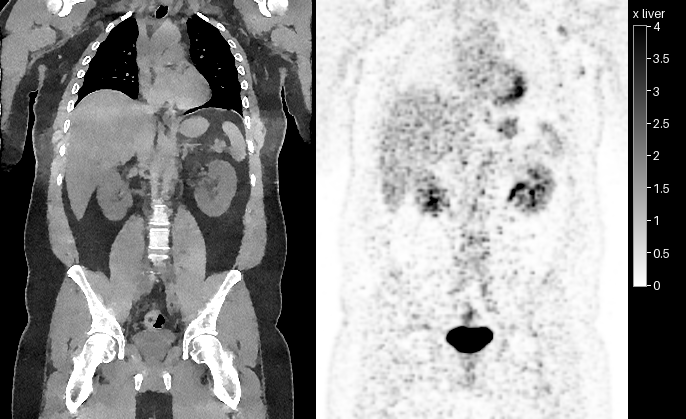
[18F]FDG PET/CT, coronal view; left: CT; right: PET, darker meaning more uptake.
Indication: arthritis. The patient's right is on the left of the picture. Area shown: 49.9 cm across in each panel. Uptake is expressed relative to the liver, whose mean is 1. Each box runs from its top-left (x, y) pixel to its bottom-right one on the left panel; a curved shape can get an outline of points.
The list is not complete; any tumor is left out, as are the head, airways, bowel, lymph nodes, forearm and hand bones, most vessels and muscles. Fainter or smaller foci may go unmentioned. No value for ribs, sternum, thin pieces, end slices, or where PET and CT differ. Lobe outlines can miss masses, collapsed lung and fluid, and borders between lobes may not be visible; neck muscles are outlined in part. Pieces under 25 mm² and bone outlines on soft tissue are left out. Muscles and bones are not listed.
The plane lies in the middle of the trunk.
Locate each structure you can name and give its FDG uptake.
[{"structure": "left adrenal gland", "location": "(182, 145) to (188, 158)"}, {"structure": "urinary bladder", "location": "(133, 330) to (174, 353)", "uptake": "peak above 4 times the liver's mean, the top of the scale"}, {"structure": "left kidney", "location": "(194, 160) to (235, 215)", "uptake": "mean uptake 1.9 times the liver's"}, {"structure": "right kidney", "location": "(96, 170) to (131, 219)", "uptake": "mean uptake 1.9 times the liver's"}, {"structure": "liver", "location": "(65, 89) to (142, 218) and (151, 116) to (154, 129)", "uptake": "mean uptake on this slice 1.0 times the whole liver's mean"}, {"structure": "left lower lobe", "location": "(198, 100) to (242, 114) and (186, 108) to (196, 112)"}, {"structure": "right lower lobe", "location": "outline (81, 85) (120, 86) (124, 89) (137, 90) (137, 97) (133, 98) (118, 88) (94, 88) (82, 95) (75, 103) (77, 90)"}, {"structure": "right middle lobe", "location": "(82, 60) to (137, 89)", "uptake": "mean uptake 0.3 times the liver's"}, {"structure": "left upper lobe", "location": "(187, 15) to (240, 102)", "uptake": "mean uptake 0.3 times the liver's"}, {"structure": "right upper lobe", "location": "(90, 18) to (137, 65)", "uptake": "mean uptake 0.2 times the liver's"}, {"structure": "pancreas", "location": "(212, 141) to (223, 152)"}, {"structure": "spleen", "location": "(222, 120) to (245, 159)", "uptake": "mean uptake 1.1 times the liver's"}, {"structure": "stomach", "location": "(180, 115) to (209, 137)", "uptake": "mean uptake 1.6 times the liver's"}, {"structure": "right thyroid lobe", "location": "(149, 3) to (153, 9)"}, {"structure": "myocardium", "location": "outline (186, 68) (195, 68) (201, 71) (207, 81) (209, 94) (203, 103) (183, 109) (179, 108) (177, 103) (190, 103) (199, 97) (202, 90) (200, 89) (200, 84) (192, 75) (185, 75)", "uptake": "mean uptake 2.1 times the liver's"}, {"structure": "left atrium", "location": "(155, 70) to (184, 102)", "uptake": "mean uptake 1.1 times the liver's"}, {"structure": "right atrium", "location": "(140, 76) to (159, 100)", "uptake": "mean uptake 0.8 times the liver's"}, {"structure": "left ventricle", "location": "(179, 76) to (201, 102)", "uptake": "mean uptake 1.6 times the liver's"}, {"structure": "aorta", "location": "(149, 25) to (179, 58) and (161, 141) to (176, 189) and (152, 61) to (163, 73)", "uptake": "mean uptake 0.9 times the liver's"}, {"structure": "left iliac artery", "location": "(169, 298) to (170, 302) and (169, 305) to (170, 309)"}, {"structure": "left iliac vein", "location": "(167, 283) to (178, 312) and (159, 264) to (170, 280)"}, {"structure": "right iliac vein", "location": "(133, 259) to (148, 300)", "uptake": "mean uptake 0.8 times the liver's"}, {"structure": "inferior vena cava", "location": "(135, 100) to (162, 167)", "uptake": "mean uptake 0.9 times the liver's"}, {"structure": "portal and splenic vein", "location": "(214, 138) to (219, 144)"}, {"structure": "pulmonary artery", "location": "(161, 45) to (182, 63)", "uptake": "mean uptake 1.0 times the liver's"}]
Increased uptake in or close to the left kidney lies at (191, 180) to (232, 208) and (212, 169) to (224, 179); highest among them: peak above 4 times the liver's mean, the top of the scale. Increased uptake in or close to the right kidney lies at (102, 189) to (107, 190), (107, 188) to (125, 210) and (127, 204) to (132, 205); highest among them: peak above 4 times the liver's mean, the top of the scale.
A focus of increased uptake lies at the level of the chest, 13 cm left of the midline, at (242, 26) to (249, 34); peak uptake 2.1 times the liver's mean.
There is increased uptake at (147, 310) to (156, 323) (peak uptake 3.2 times the liver's mean).